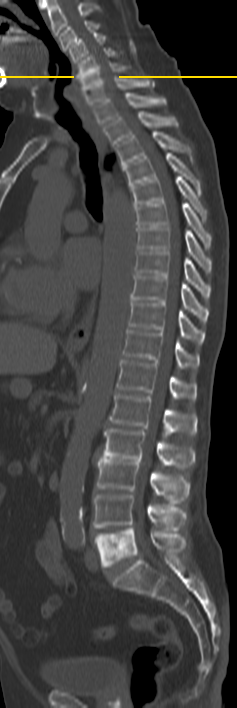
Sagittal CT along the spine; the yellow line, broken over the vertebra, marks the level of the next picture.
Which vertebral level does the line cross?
Level: C6.
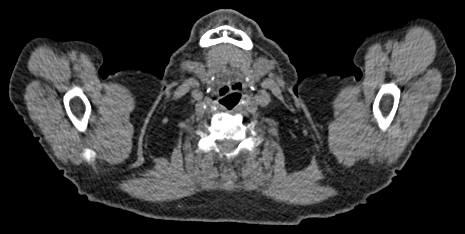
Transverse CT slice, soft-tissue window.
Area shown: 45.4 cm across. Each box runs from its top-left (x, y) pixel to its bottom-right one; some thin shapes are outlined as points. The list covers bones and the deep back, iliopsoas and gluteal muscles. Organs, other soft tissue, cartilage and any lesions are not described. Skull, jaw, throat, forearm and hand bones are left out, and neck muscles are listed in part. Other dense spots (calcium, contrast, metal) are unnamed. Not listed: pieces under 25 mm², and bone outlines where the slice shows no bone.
[{"structure": "C6 vertebra", "location": "(197, 114) to (254, 150)"}, {"structure": "part of C7", "location": "(228, 137) to (261, 156)"}, {"structure": "left humerus", "location": "(373, 83) to (399, 131)"}, {"structure": "right humerus", "location": "(64, 87) to (90, 131)"}, {"structure": "right scapula", "location": "(81, 150) to (93, 160)"}, {"structure": "left deep back muscles (part)", "location": "(238, 154) to (267, 184)"}, {"structure": "right deep back muscles (part)", "location": "(186, 154) to (219, 181)"}]